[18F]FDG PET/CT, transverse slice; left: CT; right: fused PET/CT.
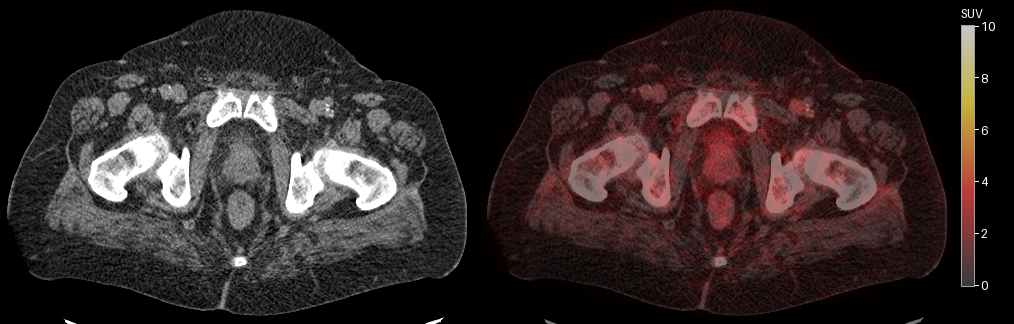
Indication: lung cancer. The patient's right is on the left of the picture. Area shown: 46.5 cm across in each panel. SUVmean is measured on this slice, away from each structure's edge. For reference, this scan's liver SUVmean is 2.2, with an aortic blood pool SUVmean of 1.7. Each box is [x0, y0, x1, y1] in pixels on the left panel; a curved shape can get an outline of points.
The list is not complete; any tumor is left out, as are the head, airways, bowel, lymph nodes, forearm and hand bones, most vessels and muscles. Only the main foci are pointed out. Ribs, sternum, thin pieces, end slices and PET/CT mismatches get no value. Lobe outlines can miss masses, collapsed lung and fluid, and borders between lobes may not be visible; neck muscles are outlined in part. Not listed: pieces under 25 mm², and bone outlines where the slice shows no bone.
The slice passes through the pelvis.
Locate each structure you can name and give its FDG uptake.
The right femoral artery is at [160, 86, 171, 97]. Left femoral vein at [311, 101, 322, 112]. Right femoral vein: [171, 86, 185, 102]. Left gluteus maximus, [263, 204, 417, 277], mean SUV 0.8. Right gluteus maximus, [57, 192, 207, 271], mean SUV 0.8. Left iliopsoas muscle, [340, 121, 365, 149], mean SUV 1.0. The right iliopsoas muscle is at [129, 104, 153, 126], mean SUV 0.9. Left acetabulum and ischium, [286, 152, 322, 212], mean SUV 1.6. Left pubis [245, 95, 277, 131]: mean SUV 2.1. The right ischium is at [158, 147, 190, 206], mean SUV 1.8. Right pubis [206, 90, 240, 126]: mean SUV 1.7. Coccyx or lowest sacrum at [232, 257, 245, 265]. The left femur is at [312, 147, 396, 209], mean SUV 1.1. Right femur [88, 133, 169, 201]: mean SUV 1.2.